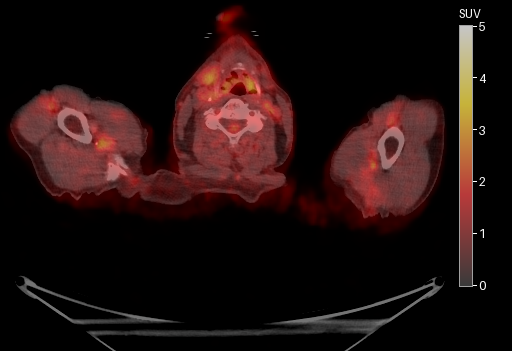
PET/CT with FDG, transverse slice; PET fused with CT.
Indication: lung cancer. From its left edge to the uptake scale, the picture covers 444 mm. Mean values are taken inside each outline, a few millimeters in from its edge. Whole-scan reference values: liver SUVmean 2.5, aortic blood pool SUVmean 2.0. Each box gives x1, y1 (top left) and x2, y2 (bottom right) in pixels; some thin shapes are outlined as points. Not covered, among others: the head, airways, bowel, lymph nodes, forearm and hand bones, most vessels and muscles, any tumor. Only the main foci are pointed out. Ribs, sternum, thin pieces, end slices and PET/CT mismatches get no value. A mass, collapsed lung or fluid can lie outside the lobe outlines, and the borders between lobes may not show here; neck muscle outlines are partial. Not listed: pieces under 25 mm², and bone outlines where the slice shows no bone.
Level of the middle cervical spine.
Left humerus, x1=378 y1=126 x2=403 y2=167, SUVmean 0.6. Right humerus, x1=57 y1=108 x2=90 y2=143, SUVmean 0.8. The right scapula is at x1=108 y1=158 x2=124 y2=179. Cervical vertebra, outline 233,99 241,101 250,110 259,111 264,117 259,120 261,127 257,131 245,130 232,145 221,129 210,128 206,120 214,118 and x1=205 y1=108 x2=213 y2=115, SUVmean 1.1.